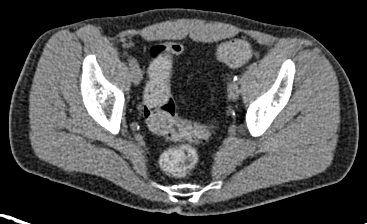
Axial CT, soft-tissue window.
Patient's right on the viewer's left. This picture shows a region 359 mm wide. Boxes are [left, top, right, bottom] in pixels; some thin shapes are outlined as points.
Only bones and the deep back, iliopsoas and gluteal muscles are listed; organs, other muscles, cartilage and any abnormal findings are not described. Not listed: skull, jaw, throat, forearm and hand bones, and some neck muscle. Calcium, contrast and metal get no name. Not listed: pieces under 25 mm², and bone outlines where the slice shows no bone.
Pelvis.
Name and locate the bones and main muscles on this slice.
Anatomy:
- Left ilium: [247, 59, 295, 136]
- Right ilium and acetabulum: [81, 54, 123, 133]
- Sacrum: [155, 182, 221, 201]
- Left gluteus maximus: [223, 141, 333, 196]
- Right gluteus maximus: outline 32,111 55,131 122,158 156,189 156,196 143,196 99,174 63,167 41,156 30,137
- Left gluteus medius: [263, 58, 336, 148]
- Right gluteus medius: [30, 43, 68, 128]
- Left gluteus minimus: outline 304,58 313,60 307,97 290,119 277,125 275,118 294,93 295,71
- Right gluteus minimus: [60, 49, 91, 122]
- Left iliopsoas: [240, 43, 293, 99]
- Right iliopsoas: [86, 34, 130, 87]